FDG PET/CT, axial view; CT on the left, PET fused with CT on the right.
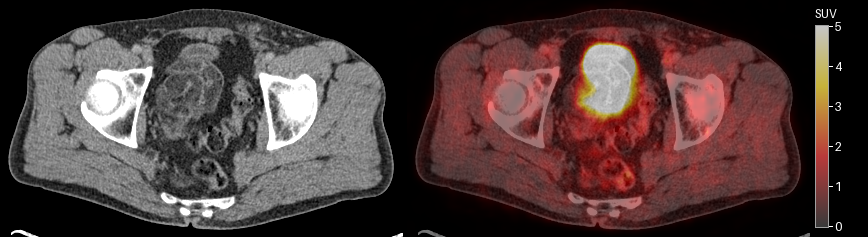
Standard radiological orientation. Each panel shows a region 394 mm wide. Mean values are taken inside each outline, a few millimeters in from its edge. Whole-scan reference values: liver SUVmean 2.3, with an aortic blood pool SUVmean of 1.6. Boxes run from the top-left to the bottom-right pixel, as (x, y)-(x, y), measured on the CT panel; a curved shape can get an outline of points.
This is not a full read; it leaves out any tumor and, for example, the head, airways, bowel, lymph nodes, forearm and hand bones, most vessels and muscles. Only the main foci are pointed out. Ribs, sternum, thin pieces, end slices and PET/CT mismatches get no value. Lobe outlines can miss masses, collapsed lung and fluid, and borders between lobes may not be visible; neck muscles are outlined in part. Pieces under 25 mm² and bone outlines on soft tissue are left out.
Pelvic level.
On this slice:
Urinary bladder: (180, 44)-(217, 70); peak over SUV 5, where the scale ends
Left external iliac or femoral artery: (265, 51)-(274, 60)
Right external iliac or femoral artery: (132, 44)-(140, 52)
Left external iliac or femoral vein: (256, 58)-(266, 70)
Right external iliac or femoral vein: (141, 48)-(152, 63)
Left gluteus maximus: (236, 148)-(375, 214); SUVmean about 0.7
Right gluteus maximus: outline (38, 133) (56, 147) (104, 156) (131, 168) (158, 196) (160, 209) (149, 211) (91, 184) (32, 171) (27, 161) (28, 150); SUVmean about 0.6
Left gluteus medius: (302, 87)-(374, 158); SUVmean about 0.9
Right gluteus medius: (33, 78)-(69, 144); SUVmean about 0.9
Left gluteus minimus: outline (339, 79) (345, 82) (346, 89) (334, 118) (320, 137) (304, 143) (330, 87); SUVmean about 0.9
Right gluteus minimus: (62, 91)-(95, 134); SUVmean about 0.8
Left iliopsoas: (270, 47)-(337, 74); SUVmean about 0.8
Right iliopsoas: (85, 38)-(135, 67); SUVmean about 0.7
Left ilium and acetabulum: (259, 71)-(317, 149); SUVmean about 1.1
Right ilium and acetabulum: (84, 67)-(152, 147); SUVmean about 0.8
Sacrum: (161, 193)-(234, 215); SUVmean about 0.7
Right femur: (86, 83)-(115, 112); SUVmean about 0.5
Increased uptake in or close to the urinary bladder lies at (176, 45)-(228, 113); peak over SUV 5, where the scale ends.